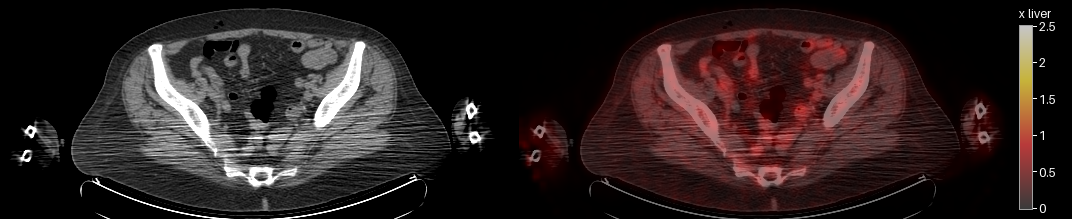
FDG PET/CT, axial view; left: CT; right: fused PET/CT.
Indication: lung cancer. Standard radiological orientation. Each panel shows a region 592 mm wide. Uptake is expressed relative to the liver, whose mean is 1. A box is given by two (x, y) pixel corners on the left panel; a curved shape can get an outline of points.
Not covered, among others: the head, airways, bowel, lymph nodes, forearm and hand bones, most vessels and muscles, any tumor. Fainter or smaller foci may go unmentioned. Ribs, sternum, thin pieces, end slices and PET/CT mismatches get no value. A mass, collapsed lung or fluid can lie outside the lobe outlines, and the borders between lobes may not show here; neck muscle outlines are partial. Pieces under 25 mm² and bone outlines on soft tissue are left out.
The slice passes through the pelvis.
Left iliac artery at (301, 82)-(308, 88). Right iliac artery: (208, 86)-(212, 91). Left iliac vein at (303, 91)-(311, 101). Right iliac vein: (209, 90)-(217, 100). The left gluteus maximus is at (301, 119)-(388, 179), mean uptake 0.2 times the liver's. The right gluteus maximus is at (142, 129)-(225, 182), mean uptake 0.3 times the liver's. The left gluteus medius is at outline (378, 59) (388, 64) (392, 75) (390, 109) (377, 118) (335, 130) (335, 124) (373, 92), mean uptake 0.3 times the liver's. The right gluteus medius is at outline (132, 73) (137, 76) (143, 97) (155, 108) (185, 126) (190, 131) (189, 135) (160, 125) (140, 125) (133, 120) (124, 101) (124, 84), mean uptake 0.4 times the liver's. Left gluteus minimus outline (366, 51) (376, 57) (370, 88) (353, 106) (341, 111) (344, 103) (360, 85) (361, 58): mean uptake 0.3 times the liver's. Right gluteus minimus, outline (144, 59) (149, 64) (155, 90) (175, 109) (178, 117) (147, 95) (141, 71) (141, 62), mean uptake 0.3 times the liver's. The left iliopsoas is at outline (351, 48) (352, 56) (343, 79) (324, 96) (311, 91) (306, 84) (308, 80) (313, 76) (324, 79) (344, 60), mean uptake 0.3 times the liver's. Right iliopsoas (167, 70)-(207, 103): mean uptake 0.3 times the liver's. Left ilium outline (360, 41) (364, 48) (358, 85) (333, 117) (322, 127) (317, 127) (314, 119) (316, 111) (323, 99) (346, 77) (355, 44): mean uptake 0.5 times the liver's. Right ilium, outline (155, 44) (161, 46) (160, 59) (169, 84) (204, 114) (211, 140) (209, 145) (205, 144) (183, 116) (158, 93) (153, 62) (148, 52) (149, 47), mean uptake 0.5 times the liver's. Sacrum (224, 160)-(296, 185): mean uptake 0.5 times the liver's.